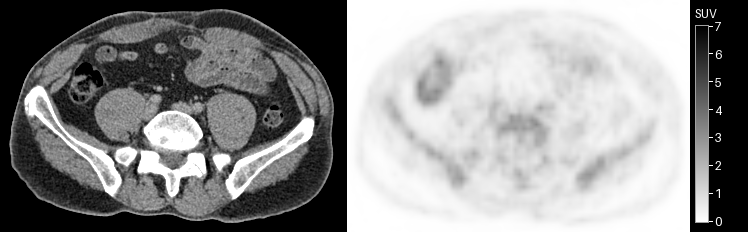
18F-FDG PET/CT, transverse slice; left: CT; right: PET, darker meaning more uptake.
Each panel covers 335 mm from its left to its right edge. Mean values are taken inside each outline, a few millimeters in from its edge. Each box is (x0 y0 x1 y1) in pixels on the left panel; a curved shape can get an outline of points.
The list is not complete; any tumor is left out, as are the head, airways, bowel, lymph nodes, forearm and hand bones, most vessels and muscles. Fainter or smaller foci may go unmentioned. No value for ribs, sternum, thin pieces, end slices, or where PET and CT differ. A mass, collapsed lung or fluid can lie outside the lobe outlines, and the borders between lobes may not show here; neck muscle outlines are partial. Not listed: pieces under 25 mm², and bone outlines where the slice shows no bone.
Pelvis.
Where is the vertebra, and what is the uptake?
At (144 111 202 149) and outline 153,160 164,168 178,171 191,162 200,171 200,176 196,173 181,175 177,192 170,195 166,177 162,173 146,172 147,165; SUVmean 2.3.
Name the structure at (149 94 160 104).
Right iliac artery.
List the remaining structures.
Left iliacus: (249 147 257 152)
Left ilium: outline 304,117 313,119 311,136 263,167 242,192 232,198 226,181 238,160 277,144; SUVmean 1.9
Left deep back muscles: (180 179 223 212); SUVmean 0.7
Left iliac vein: (172 102 194 113)
Left iliac artery: (193 102 203 112)
Left gluteus medius: (250 147 306 189); SUVmean 0.7
Right iliacus: (64 125 100 144)
Left psoas: (206 94 252 147); SUVmean 0.8
Right gluteus medius: outline 33,122 39,122 82,157 94,171 97,186 87,186 50,163 36,143; SUVmean 0.6
Right psoas: (96 90 143 136); SUVmean 0.8
Sacrum: (115 147 137 164) and (212 153 229 169) and (141 150 157 161) and (192 153 203 163); SUVmean 1.7
Right deep back muscles: (123 173 163 207); SUVmean 0.6
Right ilium: outline 36,85 42,85 55,118 67,133 102,150 112,160 120,177 114,196 106,192 88,159 72,149 39,116 29,115 24,100; SUVmean 1.8
Right iliac vein: (143 104 157 118)